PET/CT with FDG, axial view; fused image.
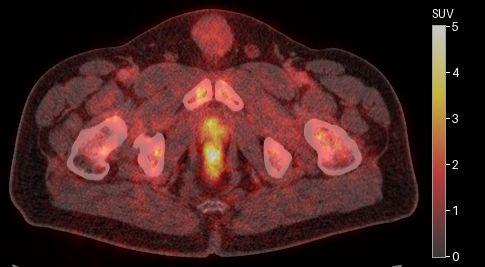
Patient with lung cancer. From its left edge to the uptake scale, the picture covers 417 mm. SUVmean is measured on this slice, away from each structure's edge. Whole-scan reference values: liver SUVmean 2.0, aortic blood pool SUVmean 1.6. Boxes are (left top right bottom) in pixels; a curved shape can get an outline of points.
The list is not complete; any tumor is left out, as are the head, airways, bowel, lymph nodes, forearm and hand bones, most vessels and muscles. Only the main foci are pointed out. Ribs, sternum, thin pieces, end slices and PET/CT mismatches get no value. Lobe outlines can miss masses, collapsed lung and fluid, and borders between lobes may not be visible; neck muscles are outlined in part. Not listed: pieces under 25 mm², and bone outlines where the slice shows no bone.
Pelvis.
The right femoral artery is at (120 72 127 77). Left gluteus maximus, (234 172 378 232), SUVmean about 0.7. Right gluteus maximus (52 178 193 234): SUVmean about 0.7. Left iliopsoas, (305 87 335 115), SUVmean about 0.9. The right iliopsoas is at (88 82 122 112), SUVmean about 1.1. Left ischium (263 138 290 177): SUVmean about 1.6. The left pubic bone is at (215 79 242 111), SUVmean about 1.9. Right ischium, (137 133 164 175), SUVmean about 1.7. The right pubic bone is at (183 79 211 109), SUVmean about 2.3. The coccyx or lowest sacrum is at (202 201 224 211). Left femur (304 118 360 175): SUVmean about 1.6. The right femur is at (67 115 128 179), SUVmean about 1.2.
There is also increased uptake at (207 149 218 162) (peak over SUV 5, where the scale ends), outside the named organs.